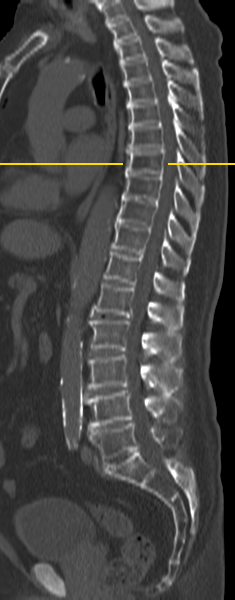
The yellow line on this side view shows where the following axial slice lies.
The line runs through the body of T8.
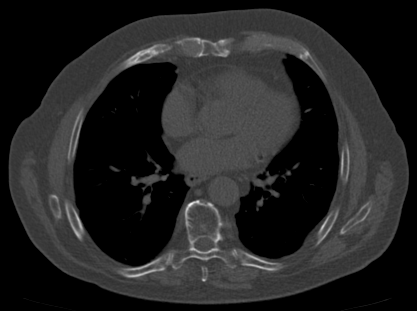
Axial CT, bone window.
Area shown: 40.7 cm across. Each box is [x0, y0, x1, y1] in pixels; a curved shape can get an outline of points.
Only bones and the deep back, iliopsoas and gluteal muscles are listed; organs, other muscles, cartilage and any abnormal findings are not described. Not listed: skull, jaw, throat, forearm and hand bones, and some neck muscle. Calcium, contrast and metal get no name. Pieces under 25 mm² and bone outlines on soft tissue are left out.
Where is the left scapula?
Outline 368,202 370,203 370,210 365,218 341,233 343,226.
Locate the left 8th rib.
Outline 233,248 266,262 280,264 280,267 269,270 243,264 242,260 232,253.
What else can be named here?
Left 6th rib: [341, 145, 348, 184]
Left 7th rib: [315, 210, 337, 246]
Right 6th rib: outline 81,110 82,121 78,130 74,155 69,163 67,156 69,155 70,139 72,138 76,118
Right 7th rib: [66, 202, 83, 241]
Left 5th rib: [300, 50, 325, 81]
Sternum: [197, 40, 227, 56]
Right scapula: [50, 195, 61, 217]
Part of T7: [201, 265, 206, 280]
Right 8th rib: outline 172,250 174,253 162,271 152,271 137,277 127,277 119,272 124,268 149,264
Left deep back muscles: [210, 262, 251, 281]
Right deep back muscles: [160, 262, 199, 283]
T8 vertebra: [170, 201, 235, 267]